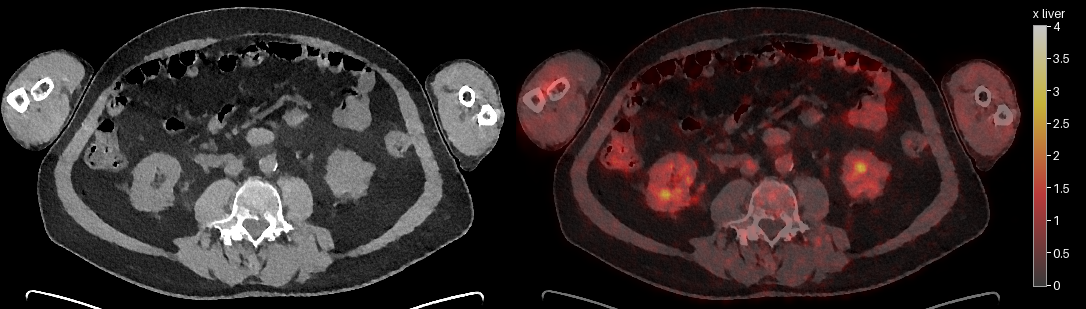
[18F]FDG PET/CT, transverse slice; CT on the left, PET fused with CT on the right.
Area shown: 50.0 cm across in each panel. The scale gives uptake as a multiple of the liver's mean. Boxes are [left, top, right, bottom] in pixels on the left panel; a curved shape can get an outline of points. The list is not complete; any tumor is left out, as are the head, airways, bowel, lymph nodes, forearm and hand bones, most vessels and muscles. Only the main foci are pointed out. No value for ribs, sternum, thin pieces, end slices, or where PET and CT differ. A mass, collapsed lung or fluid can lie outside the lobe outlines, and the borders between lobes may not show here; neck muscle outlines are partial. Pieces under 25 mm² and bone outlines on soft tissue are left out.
Abdomen.
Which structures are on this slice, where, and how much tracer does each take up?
Left kidney, [327, 151, 372, 196], mean uptake 1.3 times the liver's. Right kidney [130, 153, 180, 210]: mean uptake 1.3 times the liver's. Aorta, [259, 154, 277, 173], mean uptake 0.8 times the liver's. The inferior vena cava is at [224, 159, 243, 175]. Left deep back muscles [261, 234, 327, 282]: mean uptake 0.3 times the liver's. Right deep back muscles [181, 235, 248, 280]: mean uptake 0.3 times the liver's. Left psoas, [280, 178, 311, 220], mean uptake 0.3 times the liver's. Right psoas, [195, 180, 231, 222], mean uptake 0.3 times the liver's. Vertebra, outline 249,180 268,183 277,191 281,219 286,225 278,235 264,237 255,254 255,265 253,243 244,233 227,232 225,236 229,241 226,241 225,236 221,238 218,228 207,228 209,223 226,222 232,218 236,193, mean uptake 0.6 times the liver's.
Increased uptake in or close to the left kidney lies at [340, 163, 348, 171]; peak uptake 2.7 times the liver's mean. Increased uptake in or close to the right kidney lies at [145, 190, 154, 198]; peak uptake 2.6 times the liver's mean.